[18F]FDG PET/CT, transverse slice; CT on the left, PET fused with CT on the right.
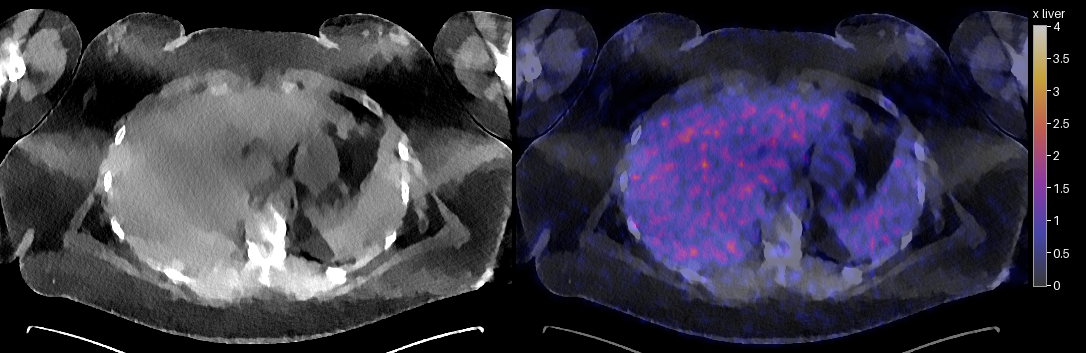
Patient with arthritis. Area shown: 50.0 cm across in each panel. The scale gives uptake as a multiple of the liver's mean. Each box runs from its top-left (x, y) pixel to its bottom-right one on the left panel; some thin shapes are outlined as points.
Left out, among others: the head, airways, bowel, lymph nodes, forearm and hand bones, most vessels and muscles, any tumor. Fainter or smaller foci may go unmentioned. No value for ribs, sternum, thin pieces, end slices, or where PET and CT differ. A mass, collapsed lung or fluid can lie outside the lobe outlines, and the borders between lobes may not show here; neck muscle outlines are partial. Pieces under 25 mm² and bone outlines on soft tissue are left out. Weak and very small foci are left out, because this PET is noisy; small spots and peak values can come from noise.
Abdomen.
Liver (112, 88) to (328, 260): mean uptake on this slice 1.0 times the whole liver's mean. Spleen, (310, 138) to (400, 254), mean uptake 0.8 times the liver's. The stomach is at (296, 120) to (338, 193), mean uptake 0.6 times the liver's. Aorta, (269, 189) to (291, 210), mean uptake 0.6 times the liver's. Inferior vena cava at (249, 178) to (258, 185). The portal and splenic vein is at (233, 143) to (240, 156). The left deep back muscles are at (272, 263) to (325, 296), mean uptake 0.2 times the liver's. Right deep back muscles (203, 261) to (260, 297): mean uptake 0.2 times the liver's. The left humerus is at (495, 56) to (511, 79), mean uptake 0.4 times the liver's. The right humerus is at (7, 50) to (25, 79), mean uptake 0.3 times the liver's. Vertebrae (parts of two levels): (249, 243) to (257, 253) and (275, 248) to (283, 253) and outline (281, 252) (284, 252) (284, 258) (281, 261) (271, 263) (268, 269) (268, 282) (265, 282) (262, 266) (257, 261) (252, 261) (249, 254) (257, 254) (262, 260) (269, 260) (275, 254). The right ribs are at (115, 126) to (123, 143) and (104, 174) to (110, 191) and (112, 221) to (123, 240) and (166, 269) to (193, 283). Left ribs at (363, 95) to (382, 116) and (398, 144) to (407, 160) and (401, 183) to (407, 203) and (385, 232) to (394, 250) and (326, 268) to (346, 282).